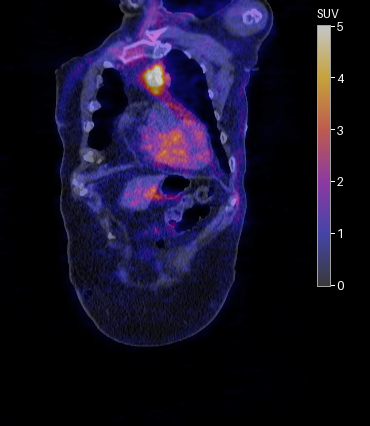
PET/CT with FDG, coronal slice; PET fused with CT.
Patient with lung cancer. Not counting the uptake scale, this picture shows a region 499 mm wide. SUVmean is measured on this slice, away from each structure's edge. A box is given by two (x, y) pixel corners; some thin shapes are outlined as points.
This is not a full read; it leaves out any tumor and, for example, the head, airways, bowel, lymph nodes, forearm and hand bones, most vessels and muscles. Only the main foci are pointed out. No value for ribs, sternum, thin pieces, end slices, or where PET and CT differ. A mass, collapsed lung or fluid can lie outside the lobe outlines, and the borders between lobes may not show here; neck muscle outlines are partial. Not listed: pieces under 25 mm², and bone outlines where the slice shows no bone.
The plane lies in the front part of the trunk.
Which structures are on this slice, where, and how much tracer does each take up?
The liver is at (121, 175)-(164, 209). The right middle lobe is at (89, 116)-(112, 147), SUVmean 0.1. Left upper lobe outline (174, 51) (184, 54) (188, 60) (194, 62) (201, 69) (213, 119) (215, 120) (219, 144) (223, 150) (228, 170) (222, 168) (214, 151) (210, 131) (204, 122) (196, 113) (191, 112) (189, 108) (183, 106) (179, 100) (169, 93) (171, 77) (164, 62) (169, 54): SUVmean 0.5. The right upper lobe is at (94, 69)-(126, 123), SUVmean 0.1. Stomach, (159, 175)-(190, 198), SUVmean 0.4. The myocardium is at (171, 118)-(209, 168), SUVmean 2.3. Left ventricle (182, 128)-(204, 162): SUVmean 1.7. The right ventricle is at (139, 105)-(189, 166), SUVmean 1.8. Left clavicle at (146, 28)-(164, 42). Left humerus: (243, 9)-(260, 23). Sternum at (121, 39)-(153, 61). Right ribs: (104, 62)-(111, 67) and (97, 77)-(102, 85) and (83, 122)-(90, 130). Left ribs: (183, 53)-(189, 57) and (200, 66)-(204, 72) and (208, 90)-(212, 98) and (214, 111)-(218, 119) and (220, 133)-(225, 144) and (229, 158)-(234, 170).
There is a focus of increased uptake in the chest, near the midline (peak above SUV 5, the top of the scale), at (143, 66)-(163, 93).